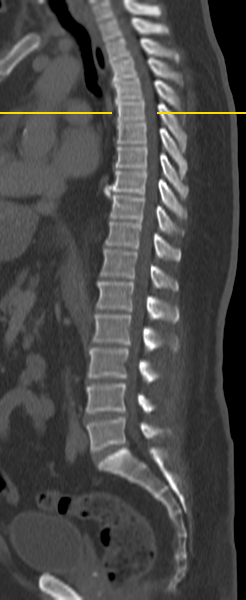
The yellow line on this side view shows where the following axial slice lies.
The line runs through the body of T6.
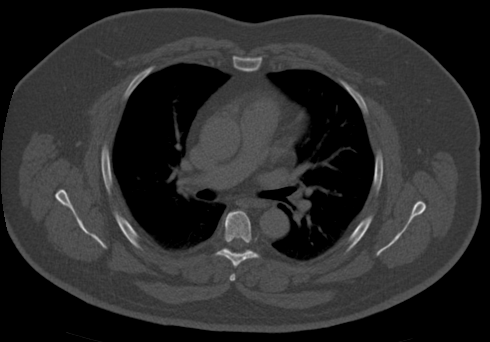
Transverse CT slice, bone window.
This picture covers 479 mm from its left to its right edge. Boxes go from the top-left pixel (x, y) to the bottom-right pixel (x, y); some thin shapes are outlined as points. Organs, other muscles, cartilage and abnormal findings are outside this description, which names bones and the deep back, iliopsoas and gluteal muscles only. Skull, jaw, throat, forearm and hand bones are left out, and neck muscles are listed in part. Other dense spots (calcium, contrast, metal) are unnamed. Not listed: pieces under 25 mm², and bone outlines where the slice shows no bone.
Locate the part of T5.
At (229, 274) to (234, 280).
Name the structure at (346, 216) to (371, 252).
Left 6th rib.
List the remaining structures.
Left deep back muscles: (240, 261) to (283, 289)
Left scapula: outline (418, 201) (425, 204) (425, 209) (411, 220) (392, 244) (378, 254) (377, 252) (405, 226) (414, 205)
Sternum: (233, 55) to (261, 70)
Right deep back muscles: (189, 259) to (230, 284)
Right 4th rib: (123, 67) to (153, 98)
Left 5th rib: (374, 153) to (382, 193)
Right 5th rib: (101, 145) to (111, 193)
Right 6th rib: (117, 214) to (142, 250)
Left 4th rib: (341, 82) to (368, 113)
Right scapula: outline (60, 189) (67, 194) (84, 227) (94, 234) (104, 246) (86, 233) (79, 226) (72, 211) (56, 199) (55, 194)
T6 vertebra: (224, 211) to (250, 241) and (215, 248) to (259, 264)